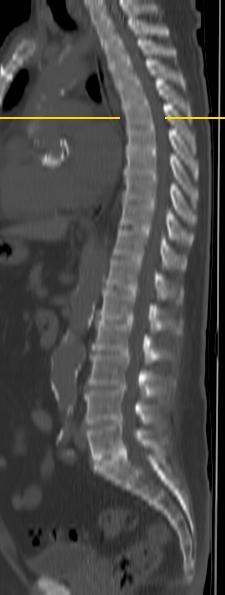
The yellow line on this side view shows where the following axial slice lies.
The slice is at T6.
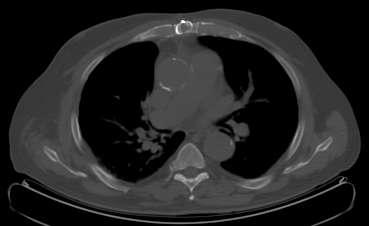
CT, axial slice, bone window.
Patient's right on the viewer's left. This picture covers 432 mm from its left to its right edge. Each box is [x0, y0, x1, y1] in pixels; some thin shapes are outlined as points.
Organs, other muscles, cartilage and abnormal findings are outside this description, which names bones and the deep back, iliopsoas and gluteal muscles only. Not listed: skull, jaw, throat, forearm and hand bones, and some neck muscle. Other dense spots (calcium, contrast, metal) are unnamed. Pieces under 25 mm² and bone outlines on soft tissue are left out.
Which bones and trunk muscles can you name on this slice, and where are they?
[{"structure": "T6", "location": "[175, 143, 204, 169] and outline 204,173 207,174 208,177 199,181 192,190 182,181 174,178 175,175 187,179 195,178"}, {"structure": "left rib 3", "location": "[237, 35, 253, 41]"}, {"structure": "left rib 4", "location": "outline 275,54 282,58 293,71 299,85 299,91 295,88 290,76"}, {"structure": "left rib 5", "location": "outline 300,123 303,123 300,141 294,152 287,159 290,146"}, {"structure": "left rib 6", "location": "[230, 176, 271, 188]"}, {"structure": "right rib 4", "location": "[81, 54, 102, 81]"}, {"structure": "right rib 5", "location": "[71, 114, 81, 149]"}, {"structure": "right rib 6", "location": "outline 94,165 115,179 119,186 127,188 127,190 120,190 107,185 93,171 92,167"}, {"structure": "right rib 7", "location": "[169, 165, 174, 176]"}, {"structure": "sternum", "location": "[174, 21, 199, 34]"}, {"structure": "left scapula", "location": "outline 329,137 331,138 331,142 325,149 317,151 302,166 289,172 284,172 286,168 307,160 317,146"}, {"structure": "right scapula", "location": "outline 46,146 53,150 61,162 67,167 74,171 81,172 85,176 77,175 61,163 52,160 44,151 44,147"}, {"structure": "left paraspinal muscles", "location": "[196, 181, 228, 198]"}, {"structure": "right paraspinal muscles", "location": "[154, 182, 187, 198]"}]